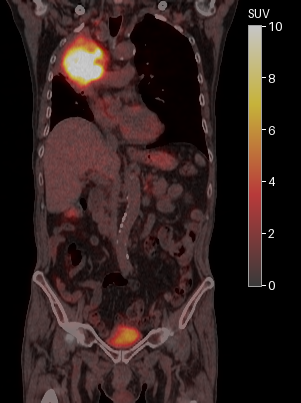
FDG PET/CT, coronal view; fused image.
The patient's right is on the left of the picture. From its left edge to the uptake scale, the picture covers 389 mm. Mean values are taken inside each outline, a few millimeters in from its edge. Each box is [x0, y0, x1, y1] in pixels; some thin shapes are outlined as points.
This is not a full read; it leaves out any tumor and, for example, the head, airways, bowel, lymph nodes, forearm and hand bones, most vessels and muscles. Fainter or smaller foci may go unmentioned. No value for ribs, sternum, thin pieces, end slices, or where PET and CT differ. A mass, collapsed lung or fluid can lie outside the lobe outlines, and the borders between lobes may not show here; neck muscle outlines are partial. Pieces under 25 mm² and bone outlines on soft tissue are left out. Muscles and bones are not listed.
The plane lies in the middle of the trunk.
| Structure | Location | Uptake |
|---|---|---|
| urinary bladder | [101, 324, 141, 350] | peak SUV 6.0 in this picture |
| liver | [43, 118, 120, 213] | SUVmean 1.1 |
| left lower lobe | [147, 112, 207, 155] | SUVmean 0.2, well below the liver |
| right lower lobe | [50, 111, 68, 128] | - |
| right middle lobe | [52, 92, 92, 121] | SUVmean 0.2, well below the liver |
| left upper lobe | [131, 15, 199, 121] | SUVmean 0.2, well below the liver |
| pancreas | [153, 176, 167, 196] | SUVmean 0.9, below the liver |
| spleen | [195, 154, 204, 164] | - |
| stomach | [136, 150, 177, 170] | SUVmean 1.7, above the liver |
| myocardium | outline 136,105 148,107 157,114 161,122 161,132 152,140 132,141 121,134 121,124 129,135 134,135 135,137 144,137 153,132 153,120 144,111 136,110 134,108 | SUVmean 1.1, similar to the liver |
| left atrium | [118, 105, 131, 121] | - |
| right atrium | [90, 103, 114, 128] | SUVmean 1.0, similar to the liver |
| left ventricle | [121, 109, 153, 136] | SUVmean 0.9, below the liver |
| aorta | [116, 172, 139, 263] and [114, 43, 134, 59] and [103, 94, 119, 113] | SUVmean 0.8, below the liver |
| left iliac artery | [154, 309, 160, 316] | - |
| right common iliac artery | [121, 268, 127, 275] | - |
| right iliac artery | [84, 306, 89, 310] | - |
| left external iliac or femoral vein | [153, 317, 159, 325] | - |
| right iliac vein | [83, 311, 87, 320] | - |
| inferior vena cava | [109, 172, 117, 245] and [106, 131, 117, 162] | SUVmean 0.6, below the liver |
| portal and splenic vein | [90, 171, 106, 183] and [153, 176, 157, 179] | - |
| pulmonary artery | [95, 66, 134, 87] | SUVmean 1.2, similar to the liver |
Increased uptake in or close to the urinary bladder lies at [114, 328, 137, 344]; peak SUV 6.0 in this picture.
Increased uptake in the chest, right of the midline, next to the pulmonary artery covers [60, 36, 107, 87] (peak above SUV 10, the top of the scale).